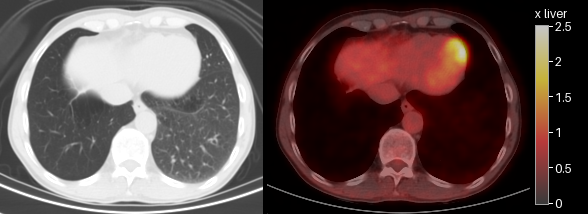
[18F]FDG PET/CT, transverse slice (lung window); CT on the left, PET fused with CT on the right.
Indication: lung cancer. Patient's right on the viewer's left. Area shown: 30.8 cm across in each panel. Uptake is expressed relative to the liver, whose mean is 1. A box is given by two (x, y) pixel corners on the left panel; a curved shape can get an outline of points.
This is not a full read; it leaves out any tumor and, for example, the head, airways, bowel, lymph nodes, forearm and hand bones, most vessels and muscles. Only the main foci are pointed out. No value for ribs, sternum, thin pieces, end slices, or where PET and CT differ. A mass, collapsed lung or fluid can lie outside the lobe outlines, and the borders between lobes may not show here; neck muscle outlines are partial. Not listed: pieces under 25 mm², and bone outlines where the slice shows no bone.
Level of the lung bases and upper abdomen.
[{"structure": "liver", "location": "(74, 46)-(123, 85)", "uptake": "mean uptake on this slice 0.9 times the whole liver's mean"}, {"structure": "lower lobe of the left lung", "location": "(141, 70)-(239, 183)", "uptake": "about 0.2 x liver"}, {"structure": "lower lobe of the right lung", "location": "(27, 27)-(135, 180)", "uptake": "about 0.1 x liver"}, {"structure": "upper lobe of the left lung", "location": "(186, 23)-(231, 76)", "uptake": "about 0.1 x liver"}, {"structure": "heart muscle", "location": "outline (176, 37) (188, 37) (197, 44) (200, 65) (197, 75) (186, 88) (179, 92) (166, 93) (154, 88) (150, 79) (164, 52)", "uptake": "up to 2.4 x liver"}, {"structure": "left ventricle", "location": "(167, 41)-(195, 82)", "uptake": "about 1.4 x liver"}, {"structure": "right ventricle", "location": "(124, 35)-(175, 81)", "uptake": "about 0.7 x liver"}, {"structure": "aorta", "location": "(135, 112)-(155, 133)", "uptake": "about 0.7 x liver"}, {"structure": "IVC", "location": "(101, 84)-(131, 103)", "uptake": "about 0.7 x liver"}, {"structure": "left paraspinal muscles", "location": "(133, 180)-(179, 197)", "uptake": "about 0.4 x liver"}, {"structure": "right paraspinal muscles", "location": "(85, 179)-(125, 195)", "uptake": "about 0.3 x liver"}, {"structure": "vertebra", "location": "(112, 129)-(148, 183)", "uptake": "about 0.5 x liver"}, {"structure": "right ribs", "location": "(33, 45)-(46, 62) and (22, 83)-(28, 100) and (23, 114)-(27, 133) and (25, 144)-(32, 159) and (45, 172)-(63, 185) and (80, 174)-(99, 184)"}, {"structure": "left ribs", "location": "(222, 44)-(233, 63) and (238, 85)-(245, 102) and (238, 118)-(243, 135) and (227, 147)-(238, 166) and (161, 175)-(183, 186) and (199, 177)-(215, 188)"}]